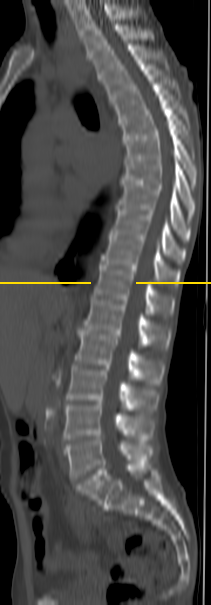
The yellow line on this side view shows where the following axial slice lies.
The line crosses the T12 vertebral body.
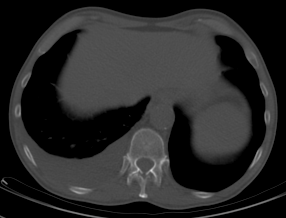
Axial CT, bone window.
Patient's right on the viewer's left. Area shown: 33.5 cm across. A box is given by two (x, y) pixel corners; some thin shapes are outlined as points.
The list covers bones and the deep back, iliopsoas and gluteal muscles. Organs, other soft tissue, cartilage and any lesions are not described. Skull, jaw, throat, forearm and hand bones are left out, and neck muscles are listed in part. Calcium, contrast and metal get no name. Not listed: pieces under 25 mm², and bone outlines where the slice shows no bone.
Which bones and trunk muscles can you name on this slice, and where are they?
| Structure | Location |
|---|---|
| part of T11 | (133, 175)-(147, 197) |
| T12 vertebra | (127, 128)-(165, 185) |
| left 7th rib | (250, 59)-(257, 68) |
| left 8th rib | (260, 83)-(267, 96) |
| left 9th rib | (265, 111)-(269, 124) |
| left 10th rib | (250, 148)-(261, 167) |
| left 11th rib | (193, 192)-(212, 198) |
| left 12th rib | (165, 160)-(168, 169) |
| right 8th rib | (21, 73)-(29, 87) |
| right 9th rib | (15, 104)-(19, 117) |
| right 10th rib | (24, 146)-(35, 164) |
| right 11th rib | (70, 187)-(91, 194) |
| right 12th rib | (119, 158)-(128, 174) |
| left deep back muscles | (149, 183)-(187, 202) |
| right deep back muscles | (102, 180)-(137, 197) |